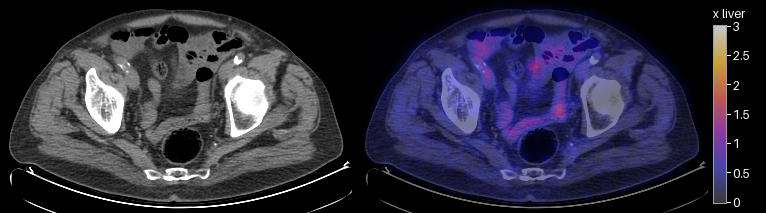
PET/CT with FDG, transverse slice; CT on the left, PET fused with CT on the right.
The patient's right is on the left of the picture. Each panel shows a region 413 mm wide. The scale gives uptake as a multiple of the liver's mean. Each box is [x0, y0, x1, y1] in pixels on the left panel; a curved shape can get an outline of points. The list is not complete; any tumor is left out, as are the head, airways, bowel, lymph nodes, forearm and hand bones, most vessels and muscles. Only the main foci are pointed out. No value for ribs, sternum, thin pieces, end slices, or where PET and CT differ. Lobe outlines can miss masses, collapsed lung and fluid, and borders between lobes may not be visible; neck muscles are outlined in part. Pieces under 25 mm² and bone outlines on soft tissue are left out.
The slice passes through the pelvis.
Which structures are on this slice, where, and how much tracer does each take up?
[{"structure": "left external iliac or femoral artery", "location": "[233, 53, 244, 64]"}, {"structure": "right external iliac artery", "location": "[115, 58, 128, 71]"}, {"structure": "left external iliac or femoral vein", "location": "[218, 61, 232, 80]"}, {"structure": "right external iliac vein", "location": "[125, 69, 138, 89]"}, {"structure": "left gluteus maximus", "location": "[213, 138, 312, 181]", "uptake": "mean uptake 0.3 times the liver's"}, {"structure": "right gluteus maximus", "location": "outline 40,131 68,137 113,154 137,169 144,180 138,184 133,183 102,169 48,154 40,147", "uptake": "mean uptake 0.3 times the liver's"}, {"structure": "left gluteus medius", "location": "[276, 89, 313, 140]", "uptake": "mean uptake 0.3 times the liver's"}, {"structure": "right gluteus medius", "location": "[34, 77, 71, 134]", "uptake": "mean uptake 0.4 times the liver's"}, {"structure": "left gluteus minimus", "location": "outline 286,79 290,79 294,85 289,109 275,127 259,132 259,127 276,105", "uptake": "mean uptake 0.3 times the liver's"}, {"structure": "right gluteus minimus", "location": "outline 68,70 75,73 79,100 98,128 82,123 67,107 63,88", "uptake": "mean uptake 0.4 times the liver's"}, {"structure": "left iliopsoas", "location": "[235, 54, 279, 77]", "uptake": "mean uptake 0.3 times the liver's"}, {"structure": "right iliopsoas", "location": "[77, 54, 124, 91]", "uptake": "mean uptake 0.4 times the liver's"}, {"structure": "left ilium and acetabulum", "location": "[225, 76, 267, 136]", "uptake": "mean uptake 0.2 times the liver's"}, {"structure": "right ilium", "location": "[85, 69, 123, 132]", "uptake": "mean uptake 0.4 times the liver's"}, {"structure": "sacrum", "location": "[145, 168, 208, 180]", "uptake": "mean uptake 0.3 times the liver's"}, {"structure": "left femur", "location": "[239, 90, 255, 109]"}]